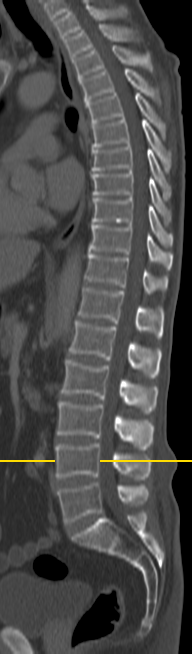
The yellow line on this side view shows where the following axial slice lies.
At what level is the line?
Level: L4.
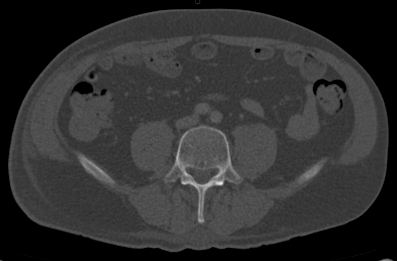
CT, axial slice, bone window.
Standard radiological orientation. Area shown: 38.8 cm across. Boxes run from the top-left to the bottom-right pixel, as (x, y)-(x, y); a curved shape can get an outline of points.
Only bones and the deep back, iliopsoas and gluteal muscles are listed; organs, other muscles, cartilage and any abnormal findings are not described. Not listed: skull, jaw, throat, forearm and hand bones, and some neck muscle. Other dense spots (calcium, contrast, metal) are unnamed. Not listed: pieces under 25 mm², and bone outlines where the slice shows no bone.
| Structure | Location |
|---|---|
| L4 vertebra | (165, 127)-(240, 223) |
| left ilium | (292, 159)-(325, 186) |
| right ilium | outline (75, 151) (105, 171) (116, 184) (111, 186) (103, 183) (84, 169) |
| left deep back muscles | (209, 187)-(268, 232) |
| right deep back muscles | (134, 187)-(194, 230) |
| left psoas | (234, 125)-(274, 175) |
| right psoas | (132, 122)-(173, 170) |